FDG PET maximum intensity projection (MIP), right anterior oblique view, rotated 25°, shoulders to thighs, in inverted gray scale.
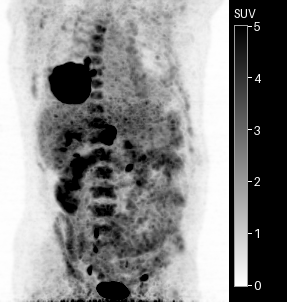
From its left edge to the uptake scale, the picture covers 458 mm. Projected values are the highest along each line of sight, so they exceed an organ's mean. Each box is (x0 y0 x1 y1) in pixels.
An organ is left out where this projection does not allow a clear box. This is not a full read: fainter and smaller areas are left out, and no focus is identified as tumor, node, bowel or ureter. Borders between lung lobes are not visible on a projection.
[{"structure": "right kidney", "location": "(46 121 93 180)", "uptake": "peak above the display maximum of SUV 5"}, {"structure": "left kidney", "location": "(114 129 155 195)", "uptake": "peak above the display maximum of SUV 5"}, {"structure": "bladder", "location": "(94 278 135 301)", "uptake": "peak above the display maximum of SUV 5"}]
Increased uptake over the spine covers (87 116 116 145) (peak above the display maximum of SUV 5). An area of increased uptake lies in the chest, right of the midline, covering (47 55 96 105); peak above the display maximum of SUV 5. Focal uptake in the chest, right of the midline, at (98 65 105 69): peak above the display maximum of SUV 5. A focus of increased uptake lies in the region below the hip bones, left of the midline, at (103 298 109 301); peak above the display maximum of SUV 5.
Further increased uptake at (55 173 85 215), (152 152 170 168), (112 227 122 245), (143 239 153 251) and (138 272 149 281) (highest among them: peak above the display maximum of SUV 5) lies outside the named organs, though on this projection it may overlap them. There is also increased uptake at (68 155 101 174) on this projection (peak above the display maximum of SUV 5).